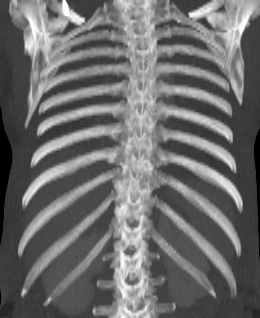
Thick-slab coronal CT projection of the posterior ribs.
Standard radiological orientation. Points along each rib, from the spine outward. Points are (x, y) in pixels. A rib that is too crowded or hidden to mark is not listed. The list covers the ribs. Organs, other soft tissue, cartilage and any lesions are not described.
Right 2nd rib: (69, 35)
Right 3rd rib: (110, 36) (89, 37)
Right 4th rib: (112, 52) (92, 52) (71, 57)
Right 5th rib: (113, 69) (92, 71) (72, 75)
Right 6th rib: (113, 88) (92, 92) (71, 96)
Right 7th rib: (112, 108) (90, 110) (69, 116)
Right 8th rib: (110, 130) (89, 133) (68, 140)
Right 9th rib: (109, 155) (87, 159) (66, 168)
Right 10th rib: (107, 175) (85, 189) (63, 202)
Right 11th rib: (104, 205) (81, 226) (60, 244)
Right 12th rib: (102, 242) (81, 267) (61, 285)
Left 1st rib: (164, 10)
Left 2nd rib: (165, 19)
Left 3rd rib: (168, 33) (189, 32)
Left 4th rib: (170, 50) (191, 50) (212, 59)
Left 5th rib: (172, 67) (192, 71) (213, 78)
Left 6th rib: (171, 90) (192, 92) (212, 99)
Left 7th rib: (170, 111) (190, 116) (211, 123)
Left 8th rib: (168, 134) (189, 139) (209, 148)
Left 9th rib: (167, 157) (187, 163) (207, 174)
Left 10th rib: (165, 179) (185, 191) (204, 204)
Left 11th rib: (162, 207) (181, 223) (202, 242)
Left 12th rib: (160, 239) (181, 260) (203, 279)